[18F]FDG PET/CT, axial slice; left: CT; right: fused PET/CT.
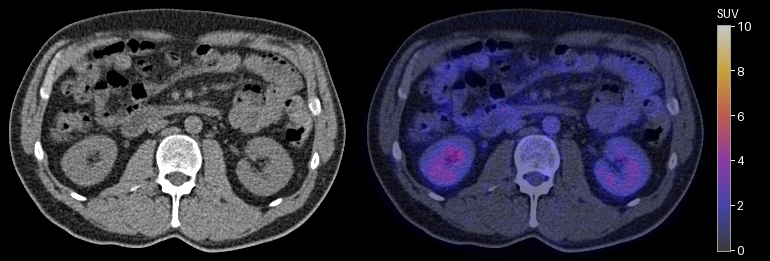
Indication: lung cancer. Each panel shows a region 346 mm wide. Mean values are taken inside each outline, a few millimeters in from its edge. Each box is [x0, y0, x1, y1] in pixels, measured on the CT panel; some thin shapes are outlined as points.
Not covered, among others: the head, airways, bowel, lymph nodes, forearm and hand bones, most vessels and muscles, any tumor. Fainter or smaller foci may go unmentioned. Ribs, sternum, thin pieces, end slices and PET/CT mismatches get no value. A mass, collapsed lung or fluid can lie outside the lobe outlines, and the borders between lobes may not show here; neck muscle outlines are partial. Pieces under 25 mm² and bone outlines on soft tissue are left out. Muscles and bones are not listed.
Abdomen.
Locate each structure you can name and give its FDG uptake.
| Structure | Location | Uptake |
|---|---|---|
| left kidney | [236, 137, 292, 194] | SUVmean about 2.4 |
| right kidney | [62, 135, 116, 185] | SUVmean about 2.6 |
| aorta | [185, 115, 202, 133] | SUVmean about 2.2 |
| inferior vena cava | [148, 120, 167, 131] | - |
On PET there is increased uptake at [95, 153, 103, 155], in or next to the right kidney (peak SUV 4.2 in this picture).